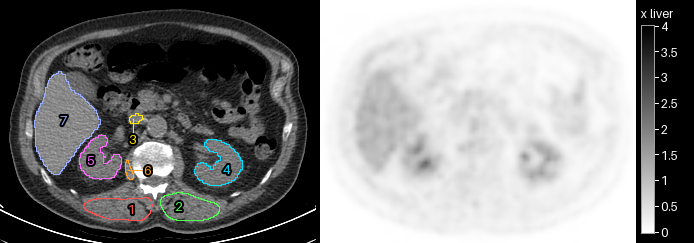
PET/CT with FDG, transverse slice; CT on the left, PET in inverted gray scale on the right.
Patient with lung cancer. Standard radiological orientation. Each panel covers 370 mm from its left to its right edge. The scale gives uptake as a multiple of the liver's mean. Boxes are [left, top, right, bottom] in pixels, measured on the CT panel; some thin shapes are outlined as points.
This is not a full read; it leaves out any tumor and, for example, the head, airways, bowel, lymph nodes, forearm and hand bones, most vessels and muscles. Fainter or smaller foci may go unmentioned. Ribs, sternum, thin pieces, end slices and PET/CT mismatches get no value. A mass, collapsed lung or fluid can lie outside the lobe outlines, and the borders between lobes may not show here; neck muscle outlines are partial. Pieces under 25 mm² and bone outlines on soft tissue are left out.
The slice passes through the abdomen.
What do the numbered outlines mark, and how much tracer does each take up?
1: right deep back muscles, mean uptake 0.3 times the liver's
2: left deep back muscles, mean uptake 0.3 times the liver's
3: inferior vena cava
4: left kidney, mean uptake 1.0 times the liver's
5: right kidney, mean uptake 1.2 times the liver's
6: right psoas
7: liver, here 1.1 times the whole liver's mean
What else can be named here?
Gallbladder: [66, 71, 94, 98]; mean uptake 0.6 times the liver's
Pancreas: [138, 89, 164, 110]; mean uptake 0.7 times the liver's
Aorta: [147, 115, 166, 137]; mean uptake 0.7 times the liver's
Left psoas: [174, 154, 181, 177]
Vertebrae (parts of two levels): [132, 142, 173, 178] and [139, 184, 166, 197]
Right rib: [41, 170, 49, 183]
Left ribs: [262, 169, 271, 182] and [232, 193, 239, 196]
Increased uptake in or close to the right kidney lies at [102, 161, 108, 166]; peak uptake 2.3 times the liver's mean.